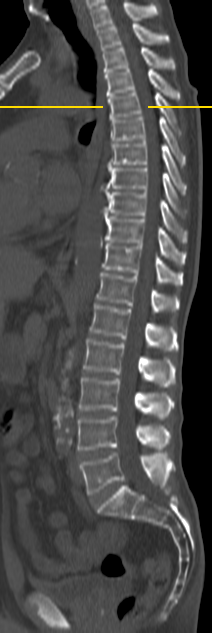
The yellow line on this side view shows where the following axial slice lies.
The slice is at T5.
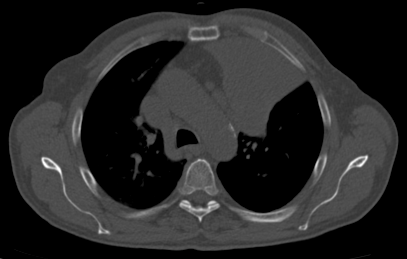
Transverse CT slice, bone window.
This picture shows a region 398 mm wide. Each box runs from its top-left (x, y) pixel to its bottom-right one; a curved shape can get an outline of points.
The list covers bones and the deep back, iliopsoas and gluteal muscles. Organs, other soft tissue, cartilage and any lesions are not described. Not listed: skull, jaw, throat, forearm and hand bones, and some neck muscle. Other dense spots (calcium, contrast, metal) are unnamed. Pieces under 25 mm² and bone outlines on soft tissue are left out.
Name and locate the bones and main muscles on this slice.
Anatomy:
T5 vertebra: (183, 158) to (216, 194) and outline (181, 201) (190, 203) (194, 208) (207, 208) (216, 201) (219, 207) (204, 214) (200, 220) (190, 211) (181, 208)
Left 3rd rib: outline (265, 32) (286, 51) (290, 52) (304, 70) (297, 67) (276, 48) (267, 42) (263, 42)
Left 4th rib: (318, 95) to (330, 125)
Left 5th rib: (312, 155) to (325, 185)
Left 6th rib: (230, 206) to (294, 222)
Right 3rd rib: (97, 48) to (131, 80)
Right 4th rib: (72, 109) to (82, 145)
Right 5th rib: (80, 168) to (99, 196)
Right 6th rib: (131, 204) to (168, 217)
Sternum: (188, 24) to (218, 40)
Left scapula: outline (362, 155) (367, 156) (364, 164) (350, 169) (342, 177) (335, 196) (320, 205) (308, 219) (307, 227) (300, 229) (299, 227) (308, 219) (307, 216) (312, 210) (334, 193) (339, 178) (349, 162)
Right scapula: outline (44, 156) (60, 167) (68, 197) (79, 208) (91, 213) (108, 233) (99, 233) (96, 220) (76, 208) (67, 199) (59, 174) (42, 164) (41, 158)
Left deep back muscles: (206, 212) to (239, 233)
Right deep back muscles: (161, 211) to (196, 233)